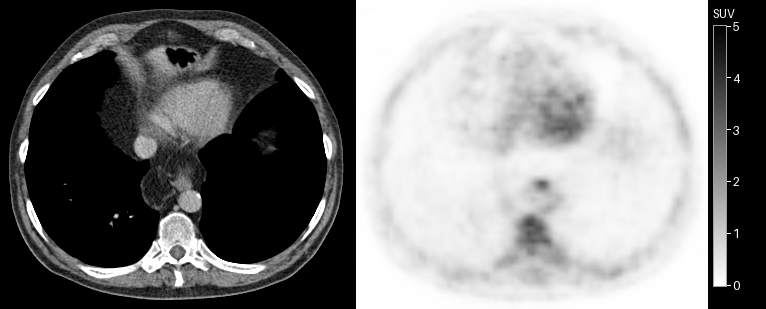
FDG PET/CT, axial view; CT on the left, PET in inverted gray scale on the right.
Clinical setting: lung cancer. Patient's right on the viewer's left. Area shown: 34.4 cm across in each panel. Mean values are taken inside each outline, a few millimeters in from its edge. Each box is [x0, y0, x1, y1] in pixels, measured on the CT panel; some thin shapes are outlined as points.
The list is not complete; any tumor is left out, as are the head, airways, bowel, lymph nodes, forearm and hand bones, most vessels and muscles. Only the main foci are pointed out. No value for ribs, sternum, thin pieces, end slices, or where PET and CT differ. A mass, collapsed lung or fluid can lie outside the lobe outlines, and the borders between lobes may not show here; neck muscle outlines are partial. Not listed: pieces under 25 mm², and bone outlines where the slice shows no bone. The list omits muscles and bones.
Level of the lung bases and upper abdomen.
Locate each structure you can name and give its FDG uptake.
[{"structure": "liver", "location": "[145, 46, 176, 79]"}, {"structure": "left lower lobe", "location": "[199, 79, 325, 262]", "uptake": "SUVmean about 0.3"}, {"structure": "right lower lobe", "location": "[25, 111, 158, 265]", "uptake": "SUVmean about 0.3"}, {"structure": "right middle lobe", "location": "[31, 52, 113, 131]", "uptake": "SUVmean about 0.2"}, {"structure": "left upper lobe", "location": "[277, 69, 287, 79]"}, {"structure": "stomach", "location": "[163, 46, 199, 73]", "uptake": "SUVmean about 0.9"}, {"structure": "myocardium", "location": "[188, 83, 233, 141]", "uptake": "SUVmean about 2.4"}, {"structure": "right atrium", "location": "[139, 112, 162, 135]"}, {"structure": "right ventricle", "location": "[153, 79, 212, 128]", "uptake": "SUVmean about 1.7"}, {"structure": "aorta", "location": "[177, 189, 201, 211]", "uptake": "SUVmean about 1.2"}, {"structure": "inferior vena cava", "location": "[134, 136, 156, 158]", "uptake": "SUVmean about 1.2"}]